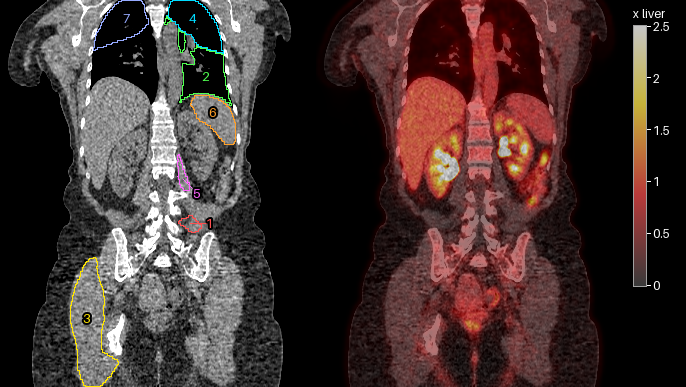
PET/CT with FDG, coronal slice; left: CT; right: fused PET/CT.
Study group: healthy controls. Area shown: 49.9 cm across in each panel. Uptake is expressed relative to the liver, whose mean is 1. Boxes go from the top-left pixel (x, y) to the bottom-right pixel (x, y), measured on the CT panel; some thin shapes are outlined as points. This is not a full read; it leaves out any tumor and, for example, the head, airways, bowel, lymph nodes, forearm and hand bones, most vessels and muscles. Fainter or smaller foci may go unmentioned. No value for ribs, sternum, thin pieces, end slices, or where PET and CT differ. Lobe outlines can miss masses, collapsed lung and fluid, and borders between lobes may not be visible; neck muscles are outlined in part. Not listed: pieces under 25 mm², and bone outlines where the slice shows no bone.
The plane lies in the back part of the trunk.
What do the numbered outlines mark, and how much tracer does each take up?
1: left deep back muscles
2: left lower lobe, mean uptake 0.3 times the liver's
3: right gluteus maximus, mean uptake 0.2 times the liver's
4: left upper lobe, mean uptake 0.3 times the liver's
5: left psoas, mean uptake 0.2 times the liver's
6: spleen, mean uptake 0.7 times the liver's
7: right upper lobe, mean uptake 0.3 times the liver's
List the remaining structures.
Right adrenal gland: (140, 116) to (146, 128)
Left kidney: (178, 111) to (217, 181); mean uptake 1.3 times the liver's
Right kidney: (107, 129) to (146, 198); mean uptake 1.4 times the liver's
Liver: (83, 78) to (148, 190); mean uptake on this slice 1.0 times the whole liver's mean
Right lower lobe: (91, 25) to (157, 102); mean uptake 0.3 times the liver's
Aorta: (163, 23) to (181, 107); mean uptake 0.8 times the liver's
Pulmonary artery: (190, 40) to (193, 44)
Left gluteus maximus: (190, 257) to (239, 383); mean uptake 0.2 times the liver's
Left gluteus medius: (210, 239) to (221, 270); mean uptake 0.2 times the liver's
Right gluteus medius: (100, 235) to (115, 280); mean uptake 0.2 times the liver's
Right psoas: (134, 154) to (149, 203); mean uptake 0.2 times the liver's
Left ilium: (192, 232) to (213, 280); mean uptake 0.6 times the liver's
Right ilium: (112, 227) to (130, 280); mean uptake 0.5 times the liver's
Right ischium: (107, 315) to (123, 354); mean uptake 0.4 times the liver's
Sacrum: (129, 243) to (154, 275) and (171, 245) to (194, 276) and (154, 254) to (170, 266); mean uptake 0.5 times the liver's
Left scapula: outline (227, 0) (229, 0) (231, 6) (232, 18) (234, 21) (238, 23) (238, 31) (234, 31) (232, 28) (230, 18) (230, 4)
Right scapula: outline (76, 0) (80, 0) (85, 6) (95, 6) (96, 4) (104, 0) (103, 2) (99, 3) (98, 6) (90, 6) (82, 16) (79, 42) (76, 46) (74, 46) (72, 40) (74, 35) (79, 33) (80, 18) (83, 11) (82, 7)
Vertebrae (parts of 10 levels): (149, 9) to (164, 22) and (151, 23) to (162, 36) and (152, 91) to (167, 106) and (153, 107) to (171, 122) and (151, 125) to (175, 143) and (151, 145) to (175, 163) and (152, 167) to (173, 178) and (148, 191) to (158, 201) and (167, 191) to (187, 214) and (175, 205) to (180, 213) and (154, 207) to (157, 214) and (145, 207) to (153, 219) and (149, 215) to (176, 234) and (145, 226) to (148, 231) and (147, 233) to (159, 244) and (167, 233) to (181, 245); mean uptake 0.7 times the liver's
Right ribs: (101, 1) to (112, 15) and (92, 29) to (96, 37) and (89, 47) to (93, 55) and (87, 63) to (91, 71) and (86, 78) to (90, 87) and (86, 95) to (89, 105) and (80, 117) to (83, 127) and (80, 147) to (82, 154) and (86, 172) to (89, 176)
Left ribs: (202, 0) to (208, 3) and (214, 15) to (219, 22) and (220, 32) to (224, 40) and (223, 48) to (227, 56) and (225, 64) to (228, 74) and (227, 84) to (231, 93) and (232, 104) to (236, 113) and (236, 133) to (239, 143) and (230, 161) to (232, 168)
On PET there is increased uptake at (182, 136) to (193, 156), (195, 166) to (201, 171) and (204, 144) to (210, 153), in or next to the left kidney (brightest of these: peak above 2.5 times the liver's mean, the top of the scale). Increased uptake in or close to the right kidney lies at (118, 150) to (142, 182); peak above 2.5 times the liver's mean, the top of the scale.